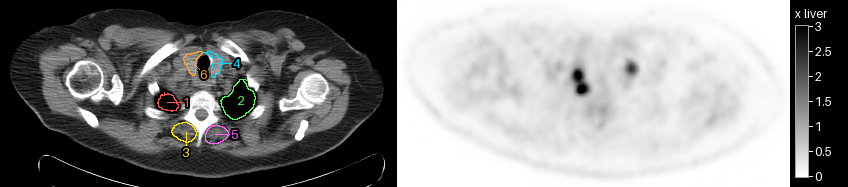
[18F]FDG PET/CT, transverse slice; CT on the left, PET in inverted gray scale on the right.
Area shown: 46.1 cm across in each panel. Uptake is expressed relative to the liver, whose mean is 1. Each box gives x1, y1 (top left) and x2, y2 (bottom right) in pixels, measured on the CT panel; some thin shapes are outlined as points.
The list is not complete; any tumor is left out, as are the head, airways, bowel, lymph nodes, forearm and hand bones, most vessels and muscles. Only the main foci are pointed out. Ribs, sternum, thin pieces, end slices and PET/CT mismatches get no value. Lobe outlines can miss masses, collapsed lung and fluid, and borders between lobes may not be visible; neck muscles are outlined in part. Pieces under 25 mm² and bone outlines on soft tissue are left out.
Lower neck and top of the chest.
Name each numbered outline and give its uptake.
1: right upper lobe
2: left upper lobe
3: right deep back muscles, mean uptake 0.4 times the liver's
4: left thyroid lobe
5: left deep back muscles, mean uptake 0.4 times the liver's
6: right thyroid lobe
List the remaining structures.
Left clavicle: x1=222 y1=41 x2=248 y2=61
Right clavicle: outline 167,45 174,45 175,49 147,72 142,73 150,58
Left humerus: x1=298 y1=73 x2=329 y2=105; mean uptake 0.4 times the liver's
Right humerus: x1=66 y1=61 x2=103 y2=98; mean uptake 0.5 times the liver's
Left scapula: x1=280 y1=92 x2=312 y2=110 and x1=296 y1=120 x2=308 y2=139; mean uptake 0.5 times the liver's
Right scapula: x1=91 y1=78 x2=122 y2=103 and x1=79 y1=109 x2=97 y2=125
Vertebrae (parts of two levels): x1=191 y1=91 x2=212 y2=101 and outline 193,102 210,103 212,113 217,119 205,128 198,144 197,128 183,118
Right ribs: x1=149 y1=83 x2=159 y2=94 and x1=146 y1=108 x2=164 y2=118
Left ribs: x1=248 y1=79 x2=257 y2=91 and x1=250 y1=106 x2=263 y2=118
A focus of increased uptake lies in the lower neck or upper chest, right of the midline, next to the right thyroid lobe, at x1=174 y1=67 x2=192 y2=95; peak above 3 times the liver's mean, the top of the scale. A focus of increased uptake lies in the lower neck or upper chest, left of the midline, at x1=229 y1=62 x2=239 y2=74; peak uptake 2.4 times the liver's mean.